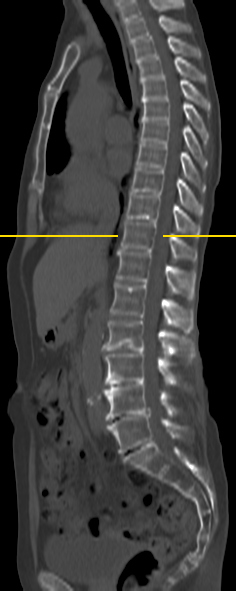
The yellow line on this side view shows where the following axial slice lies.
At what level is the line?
The slice is at T11.
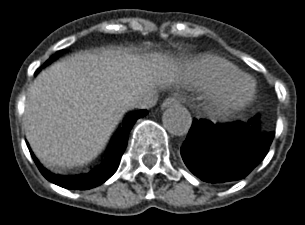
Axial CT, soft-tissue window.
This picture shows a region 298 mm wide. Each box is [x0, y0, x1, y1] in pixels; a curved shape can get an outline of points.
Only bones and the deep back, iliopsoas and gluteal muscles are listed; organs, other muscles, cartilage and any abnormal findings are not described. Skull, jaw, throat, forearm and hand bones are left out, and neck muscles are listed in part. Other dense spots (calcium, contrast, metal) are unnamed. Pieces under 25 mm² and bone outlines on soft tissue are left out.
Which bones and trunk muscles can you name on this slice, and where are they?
The part of T10 is at [145, 189, 152, 199]. The T11 vertebra is at [122, 121, 180, 180]. Left 6th rib at [241, 56, 263, 71]. The left 7th rib is at [275, 81, 285, 98]. The left 8th rib is at [277, 118, 282, 134]. Left 9th rib at [258, 149, 273, 169]. Left 10th rib at [218, 181, 245, 194]. Left 11th rib: [180, 170, 199, 185]. Right 6th rib at [55, 36, 74, 49]. Right 7th rib: [29, 61, 39, 74]. Right 8th rib: [18, 96, 25, 112]. Right 9th rib: [21, 139, 29, 160]. Right 10th rib: [50, 183, 79, 197]. Right 11th rib at [104, 155, 129, 183]. Left deep back muscles: [157, 180, 205, 203]. Right deep back muscles at [97, 180, 145, 203].